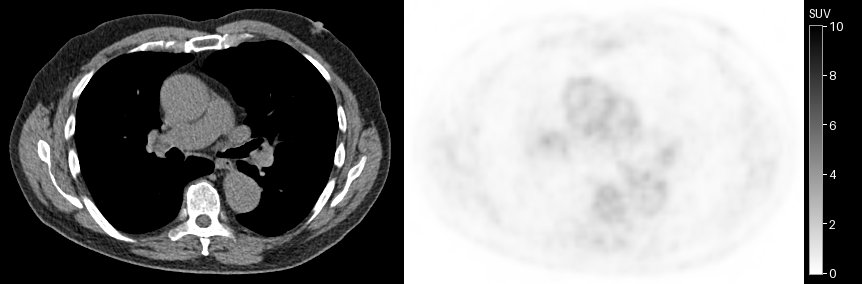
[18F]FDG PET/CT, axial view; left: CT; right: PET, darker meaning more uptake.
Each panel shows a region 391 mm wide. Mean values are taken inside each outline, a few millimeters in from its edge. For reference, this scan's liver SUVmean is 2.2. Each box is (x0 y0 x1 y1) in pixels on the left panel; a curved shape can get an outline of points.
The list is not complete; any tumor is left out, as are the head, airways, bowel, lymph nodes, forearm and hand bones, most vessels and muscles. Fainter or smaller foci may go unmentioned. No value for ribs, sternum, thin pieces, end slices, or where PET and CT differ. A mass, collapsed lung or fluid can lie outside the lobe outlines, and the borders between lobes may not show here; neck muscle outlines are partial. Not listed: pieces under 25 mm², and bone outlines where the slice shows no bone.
Chest.
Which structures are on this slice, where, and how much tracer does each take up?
Structures:
- Left lower lobe: (238 157 331 235); SUVmean 0.4, well below the liver
- Right lower lobe: (87 157 212 232); SUVmean 0.5, well below the liver
- Left upper lobe: (204 42 337 165); SUVmean 0.3, well below the liver
- Right upper lobe: (75 53 192 182); SUVmean 0.3, well below the liver
- Aorta: (161 74 208 118) and (224 171 260 213); SUVmean 1.5, below the liver
- Pulmonary artery: (161 99 232 147) and (259 148 274 165); SUVmean 1.6, below the liver
- Left deep back muscles: (210 237 254 256); SUVmean 0.8
- Right deep back muscles: (158 236 198 255); SUVmean 1.0
- Left scapula: outline 362,158 364,158 364,164 360,173 351,181 343,197 336,204 331,205 343,190 349,171
- Right scapula: outline 39,141 44,141 49,147 50,170 57,186 64,193 76,198 81,203 81,207 69,201 54,184 48,165 38,154
- Sternum: (188 35 225 51)
- Vertebrae (parts of two levels): (169 182 234 239) and (201 237 208 255); SUVmean 1.9
- Right ribs: (130 44 147 52) and (73 73 91 97) and (66 116 74 138) and (69 152 78 177) and outline 85,199 91,202 112,228 134,240 118,238 106,231 89,210 and (176 209 185 221)
- Left ribs: (307 56 329 81) and (338 107 345 130) and (334 144 343 166) and (312 180 332 216)